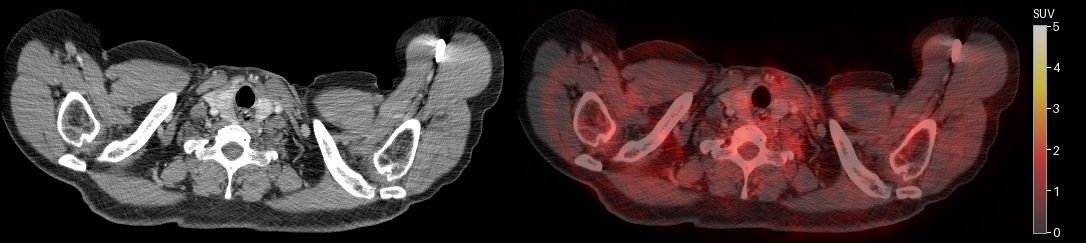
FDG PET/CT, axial slice; CT on the left, PET fused with CT on the right.
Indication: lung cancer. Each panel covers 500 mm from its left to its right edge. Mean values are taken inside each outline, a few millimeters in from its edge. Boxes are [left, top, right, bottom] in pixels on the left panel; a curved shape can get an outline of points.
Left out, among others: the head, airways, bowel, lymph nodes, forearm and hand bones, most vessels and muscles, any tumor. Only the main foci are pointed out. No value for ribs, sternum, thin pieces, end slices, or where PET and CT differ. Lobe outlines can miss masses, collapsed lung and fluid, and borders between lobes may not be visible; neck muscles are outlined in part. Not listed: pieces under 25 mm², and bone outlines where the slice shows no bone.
Lower neck and top of the chest.
Left thyroid lobe: [256, 98, 271, 121]. Right thyroid lobe, [216, 91, 232, 117], SUVmean 1.4. Left deep back muscles [237, 167, 267, 195]: SUVmean 0.8. Right deep back muscles, [194, 162, 223, 191], SUVmean 0.9. The left clavicle is at outline 314,120 323,126 339,155 374,188 370,197 350,192 334,177 319,144, SUVmean 0.7. The right clavicle is at outline 169,93 176,95 173,106 138,148 117,160 96,159 108,144 132,134, SUVmean 0.9. Left humerus, [373, 118, 420, 182], SUVmean 1.0. Right humerus [57, 91, 99, 148]: SUVmean 1.0. The left scapula is at [380, 182, 404, 198]. The right scapula is at [60, 153, 84, 170]. Vertebrae (parts of two levels) [218, 125, 250, 141] and outline 217,138 227,141 220,147 220,152 228,161 236,161 243,154 244,149 238,143 241,141 248,141 252,150 265,152 270,158 262,166 257,163 240,166 231,175 230,197 226,197 229,179 223,165 214,158 197,157 198,150 213,147: SUVmean 1.3. The right rib is at [184, 139, 207, 152]. The left rib is at [270, 151, 277, 158].